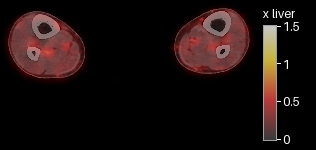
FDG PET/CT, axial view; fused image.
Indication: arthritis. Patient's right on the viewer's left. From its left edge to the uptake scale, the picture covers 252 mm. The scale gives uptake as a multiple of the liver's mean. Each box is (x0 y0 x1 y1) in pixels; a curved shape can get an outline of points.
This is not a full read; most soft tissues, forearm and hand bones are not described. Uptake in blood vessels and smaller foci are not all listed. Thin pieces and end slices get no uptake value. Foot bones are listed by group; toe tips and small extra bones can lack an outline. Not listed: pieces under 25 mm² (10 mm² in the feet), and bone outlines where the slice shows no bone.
The slice passes through the lower legs.
On this slice:
Left fibula: (216 44 230 58)
Right fibula: (27 46 40 60)
Left tibia: (204 10 230 35); mean uptake 0.1 times the liver's
Right tibia: (32 13 58 38); mean uptake 0.1 times the liver's